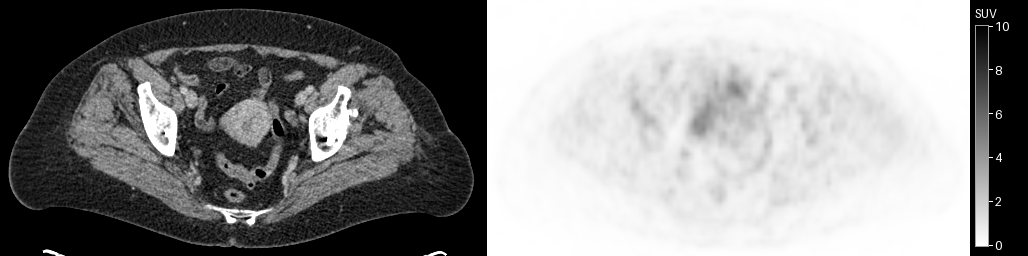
[18F]FDG PET/CT, transverse slice; CT on the left, PET in inverted gray scale on the right.
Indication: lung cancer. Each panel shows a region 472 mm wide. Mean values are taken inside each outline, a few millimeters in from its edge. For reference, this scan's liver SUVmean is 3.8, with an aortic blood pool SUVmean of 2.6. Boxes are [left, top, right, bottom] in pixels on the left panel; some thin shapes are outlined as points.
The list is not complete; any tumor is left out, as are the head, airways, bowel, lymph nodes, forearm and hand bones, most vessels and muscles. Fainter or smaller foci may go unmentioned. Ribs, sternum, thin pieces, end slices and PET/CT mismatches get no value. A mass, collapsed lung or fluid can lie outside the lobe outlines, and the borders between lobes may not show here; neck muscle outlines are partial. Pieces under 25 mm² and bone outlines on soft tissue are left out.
Pelvis.
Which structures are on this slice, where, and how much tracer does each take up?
| Structure | Location | Uptake |
|---|---|---|
| left iliac artery | [305, 85, 313, 92] | - |
| right iliac artery | [179, 85, 187, 94] | - |
| left iliac vein | [294, 90, 307, 104] | - |
| right iliac vein | [185, 90, 197, 108] | - |
| left gluteus maximus | outline 384,153 400,155 400,164 392,174 347,186 298,214 282,214 288,196 327,170 | SUVmean about 0.9 |
| right gluteus maximus | outline 79,141 101,145 164,170 210,210 209,217 184,214 136,186 94,168 79,151 | SUVmean about 0.8 |
| left gluteus medius | [356, 90, 410, 155] | SUVmean about 1.1 |
| right gluteus medius | [76, 79, 149, 158] | SUVmean about 0.9 |
| left gluteus minimus | outline 364,89 374,93 374,106 364,125 360,143 341,154 358,114 | SUVmean about 1.1 |
| right gluteus minimus | outline 117,78 127,82 130,101 143,125 147,141 137,135 117,106 114,95 | SUVmean about 0.8 |
| left iliopsoas | [305, 65, 360, 109] | SUVmean about 1.0 |
| right iliopsoas | [133, 64, 181, 109] | SUVmean about 1.1 |
| left hip bone | [308, 87, 355, 161] | SUVmean about 1.4 |
| right hip bone | [137, 82, 177, 155] | SUVmean about 1.9 |
| sacrum | outline 210,206 230,210 252,210 253,212 270,209 256,215 252,223 248,223 246,217 236,217 235,220 228,221 223,212 210,208 | - |